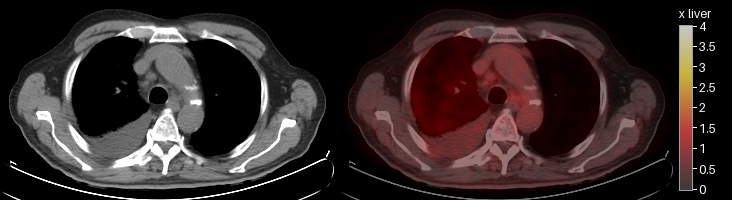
PET/CT with FDG, axial view; CT on the left, PET fused with CT on the right.
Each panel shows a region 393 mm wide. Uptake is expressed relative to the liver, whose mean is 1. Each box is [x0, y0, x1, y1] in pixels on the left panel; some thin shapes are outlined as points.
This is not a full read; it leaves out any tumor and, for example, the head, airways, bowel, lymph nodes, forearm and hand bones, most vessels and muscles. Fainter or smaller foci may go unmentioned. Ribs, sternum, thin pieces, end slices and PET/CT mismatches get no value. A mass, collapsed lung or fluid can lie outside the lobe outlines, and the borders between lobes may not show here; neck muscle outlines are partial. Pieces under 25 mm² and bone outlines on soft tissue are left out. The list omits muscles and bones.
The slice passes through the chest.
On this slice:
Left lower lobe: [191, 127, 246, 154]; mean uptake 0.2 times the liver's
Left upper lobe: [190, 40, 260, 134]; mean uptake 0.2 times the liver's
Right upper lobe: [75, 38, 139, 117] and [118, 93, 143, 118] and [111, 112, 116, 119]; mean uptake 0.5 times the liver's
Aorta: [156, 49, 194, 89] and [178, 103, 204, 131] and [188, 90, 196, 97]; mean uptake 0.7 times the liver's